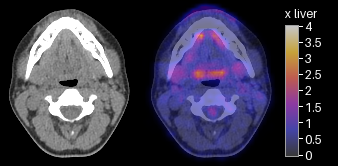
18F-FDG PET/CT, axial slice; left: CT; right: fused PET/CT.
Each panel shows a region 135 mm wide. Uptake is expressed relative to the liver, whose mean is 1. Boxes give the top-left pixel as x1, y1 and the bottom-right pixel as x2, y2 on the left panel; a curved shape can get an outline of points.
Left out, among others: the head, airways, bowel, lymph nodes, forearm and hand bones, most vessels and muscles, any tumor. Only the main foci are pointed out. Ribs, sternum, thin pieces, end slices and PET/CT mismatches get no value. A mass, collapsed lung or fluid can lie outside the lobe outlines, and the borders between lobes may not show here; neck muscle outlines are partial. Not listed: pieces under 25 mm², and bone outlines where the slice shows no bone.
Level of the upper cervical spine.
The cervical vertebra is at x1=45 y1=89 x2=95 y2=118, mean uptake 0.7 times the liver's.
Focal uptake at the level of the upper neck, over 4 cm in front of the spine, at x1=53 y1=32 x2=62 y2=42: peak uptake 2.9 times the liver's mean. There is a focus of increased uptake at the level of the upper neck, near the midline, in front of the spine (peak uptake 2.7 times the liver's mean), at x1=50 y1=67 x2=85 y2=79. A focus of increased uptake lies at the level of the upper neck, over 4 cm in front of the spine, near the midline, at x1=67 y1=31 x2=82 y2=47; peak uptake 2.2 times the liver's mean. A focus of increased uptake lies at the level of the upper neck, left of the midline, in front of the spine, at x1=91 y1=63 x2=99 y2=72; peak uptake 1.7 times the liver's mean. Focal uptake at the level of the upper neck, right of the midline, in front of the spine, at x1=27 y1=68 x2=41 y2=79: peak uptake 1.6 times the liver's mean.